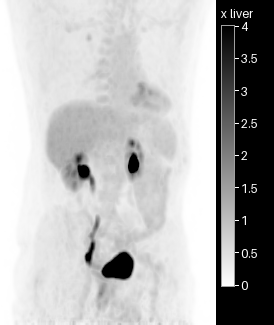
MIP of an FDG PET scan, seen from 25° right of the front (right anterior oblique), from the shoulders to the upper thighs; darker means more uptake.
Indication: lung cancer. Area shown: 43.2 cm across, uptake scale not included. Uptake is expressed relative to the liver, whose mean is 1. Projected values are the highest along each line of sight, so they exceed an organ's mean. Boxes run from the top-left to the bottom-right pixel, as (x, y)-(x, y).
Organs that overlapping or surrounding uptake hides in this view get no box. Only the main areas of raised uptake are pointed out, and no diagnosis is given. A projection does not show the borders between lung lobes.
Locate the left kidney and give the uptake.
At (120, 137)-(147, 185); peak above the display maximum of 4 x liver.
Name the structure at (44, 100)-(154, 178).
Liver, around 1.1 on the scale as projected.
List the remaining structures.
Bladder: (99, 249)-(136, 280); peak above the display maximum of 4 x liver
Right kidney: (57, 150)-(93, 193); peak above the display maximum of 4 x liver
Spleen: (146, 117)-(179, 170); around 0.7 on the scale as projected
Heart: (105, 72)-(172, 118); up to 1.7 x liver
Further increased uptake at (84, 239)-(95, 265) and (93, 219)-(99, 233) (brightest of these: peak above the display maximum of 4 x liver) lies outside the named organs, though on this projection it may overlap them.